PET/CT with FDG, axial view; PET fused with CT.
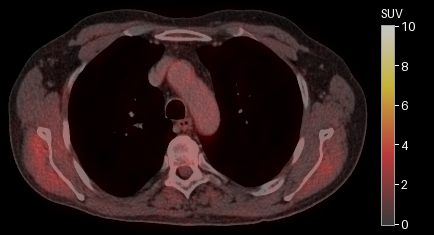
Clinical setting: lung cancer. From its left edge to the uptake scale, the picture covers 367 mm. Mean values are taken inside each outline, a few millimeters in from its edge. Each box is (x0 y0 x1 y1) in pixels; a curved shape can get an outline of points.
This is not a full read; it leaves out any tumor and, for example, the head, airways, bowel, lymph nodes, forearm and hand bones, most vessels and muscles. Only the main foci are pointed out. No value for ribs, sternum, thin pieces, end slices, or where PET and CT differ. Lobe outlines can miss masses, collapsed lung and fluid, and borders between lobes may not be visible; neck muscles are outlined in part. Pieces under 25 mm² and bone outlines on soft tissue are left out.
Chest.
| Structure | Location | Uptake |
|---|---|---|
| left lower lobe | (209 157 270 184) | - |
| left upper lobe | (200 37 301 176) | SUVmean 0.3 |
| right upper lobe | (69 37 173 195) | SUVmean 0.3 |
| aorta | (168 63 218 130) | SUVmean 1.5 |
| left deep back muscles | (193 186 227 209) | SUVmean 0.9 |
| right deep back muscles | (151 188 182 210) | SUVmean 1.1 |
| left scapula | outline 329,128 333,131 322,144 322,156 318,165 293,195 289,199 285,199 300,185 317,162 320,154 319,133 321,130 | - |
| right scapula | outline 39,127 47,128 50,131 52,161 73,188 83,196 82,199 76,195 52,166 48,145 37,132 | - |
| sternum | (157 29 210 40) | - |
| vertebrae (parts of two levels) | (169 136 198 150) and (163 150 219 196) | SUVmean 1.2 |
| right ribs | (68 65 84 90) and (63 122 70 149) and (74 162 91 189) | - |
| left ribs | (297 76 307 107) and (293 139 302 162) and (199 155 217 173) and (251 179 282 195) | - |
A focus of increased uptake lies at the level of the chest, 14 cm right of the midline, at (37 144 40 152); peak SUV 2.9 in this picture.